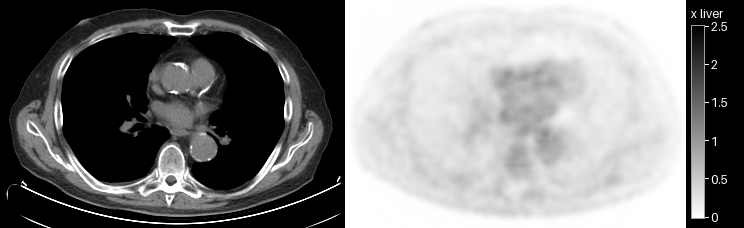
PET/CT with FDG, axial view; left: CT; right: PET, darker meaning more uptake.
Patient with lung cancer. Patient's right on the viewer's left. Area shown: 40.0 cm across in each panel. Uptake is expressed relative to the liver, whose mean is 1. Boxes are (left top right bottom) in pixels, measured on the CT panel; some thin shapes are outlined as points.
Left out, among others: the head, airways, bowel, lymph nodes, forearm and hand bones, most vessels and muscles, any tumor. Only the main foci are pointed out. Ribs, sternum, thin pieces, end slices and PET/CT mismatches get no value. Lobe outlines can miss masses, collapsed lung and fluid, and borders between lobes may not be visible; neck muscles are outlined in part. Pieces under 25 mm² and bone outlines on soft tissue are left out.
The slice passes through the chest.
[{"structure": "lower lobe of the left lung", "location": "(192 129 274 189)", "uptake": "about 0.3 x liver"}, {"structure": "lower lobe of the right lung", "location": "(61 96 168 181)", "uptake": "about 0.3 x liver"}, {"structure": "middle lobe of the right lung", "location": "(61 36 155 117)", "uptake": "about 0.3 x liver"}, {"structure": "upper lobe of the left lung", "location": "(191 33 283 144)", "uptake": "about 0.2 x liver"}, {"structure": "upper lobe of the right lung", "location": "(123 33 174 57)"}, {"structure": "left atrium", "location": "(159 100 192 124)", "uptake": "about 0.8 x liver"}, {"structure": "right atrium", "location": "(149 63 161 83)"}, {"structure": "aorta", "location": "(163 63 192 91) and (189 133 217 162)", "uptake": "about 0.8 x liver"}, {"structure": "right ventricular outflow tract where it becomes the main pulmonary artery", "location": "(193 59 214 86)"}, {"structure": "left paraspinal muscles", "location": "(173 194 202 208)", "uptake": "about 0.4 x liver"}, {"structure": "right paraspinal muscles", "location": "(138 192 164 205)"}, {"structure": "left scapula", "location": "outline 310,124 312,125 312,133 308,140 293,152 285,164 271,170 274,165 281,163 286,158 289,149 293,145 307,138"}, {"structure": "right scapula", "location": "outline 29,121 36,126 45,138 50,150 58,155 64,163 70,164 74,171 66,168 53,157 41,136 27,129"}, {"structure": "sternum", "location": "(168 23 194 35)"}, {"structure": "vertebrae (parts of two levels)", "location": "(141 145 199 197) and (166 194 173 203)", "uptake": "about 0.8 x liver"}, {"structure": "right ribs", "location": "(90 34 108 44) and (58 57 70 78) and (55 104 62 130) and outline 70,157 91,177 106,186 129,186 143,180 155,170 157,176 138,189 137,184 132,186 132,192 101,191 86,182"}, {"structure": "left ribs", "location": "(249 40 266 50) and (279 66 288 83) and (284 100 291 122) and outline 276,147 279,147 278,153 260,180 249,190 231,195 244,190 253,183 and (184 169 201 186)"}]